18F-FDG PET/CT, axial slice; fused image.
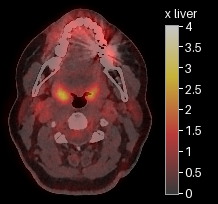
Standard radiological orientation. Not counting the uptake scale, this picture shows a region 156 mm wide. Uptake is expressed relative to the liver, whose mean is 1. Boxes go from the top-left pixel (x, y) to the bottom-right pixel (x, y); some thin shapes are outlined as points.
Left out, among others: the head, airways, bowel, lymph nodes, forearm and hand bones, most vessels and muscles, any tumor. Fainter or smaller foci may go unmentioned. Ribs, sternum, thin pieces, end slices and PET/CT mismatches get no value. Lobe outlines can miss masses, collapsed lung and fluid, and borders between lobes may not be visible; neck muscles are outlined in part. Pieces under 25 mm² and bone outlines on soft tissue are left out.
Level of the upper cervical spine.
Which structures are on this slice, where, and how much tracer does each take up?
Anatomy and uptake:
Cervical vertebrae (parts of two levels): (68, 113) to (86, 129) and (96, 131) to (103, 139) and (55, 133) to (63, 142) and (93, 136) to (100, 141) and (75, 146) to (81, 153)
Focal uptake at the level of the upper neck, right of the midline, in front of the spine, at (54, 85) to (70, 102): up to 2.7 x liver. There is a focus of increased uptake at the level of the upper neck, left of the midline, in front of the spine (up to 2.3 x liver), at (85, 85) to (98, 100).